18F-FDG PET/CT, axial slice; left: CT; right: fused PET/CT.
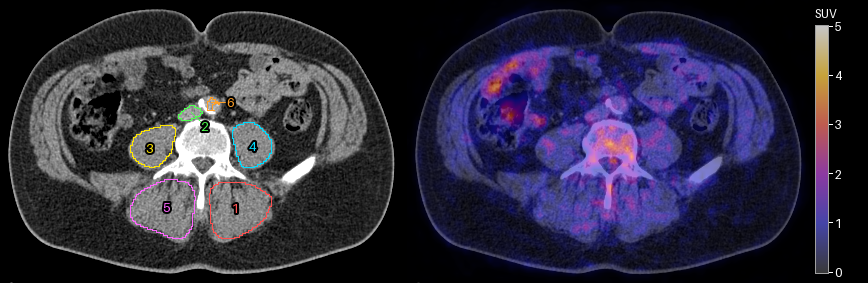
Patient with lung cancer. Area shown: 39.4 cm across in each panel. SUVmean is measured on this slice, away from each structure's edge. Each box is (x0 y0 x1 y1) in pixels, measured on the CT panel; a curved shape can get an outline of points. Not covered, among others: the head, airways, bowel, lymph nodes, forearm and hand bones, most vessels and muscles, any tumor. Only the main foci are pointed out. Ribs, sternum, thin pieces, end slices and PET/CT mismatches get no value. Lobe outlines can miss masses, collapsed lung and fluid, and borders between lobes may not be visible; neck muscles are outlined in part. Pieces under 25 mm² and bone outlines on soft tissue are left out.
Lower abdomen, at the iliac crests.
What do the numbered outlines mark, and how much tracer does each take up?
1: left deep back muscles, SUVmean 1.0
2: inferior vena cava, SUVmean 1.4
3: right psoas, SUVmean 1.1
4: left psoas, SUVmean 1.2
5: right deep back muscles, SUVmean 1.0
6: aorta
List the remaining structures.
Right common iliac artery: (200 99 206 106)
Left ilium: (280 156 315 183)
Vertebra: outline 202,120 220,124 226,130 230,143 227,158 244,178 210,172 204,178 203,205 197,208 199,178 195,172 188,169 177,174 170,171 160,177 153,176 178,158 176,141 184,127; SUVmean 2.1